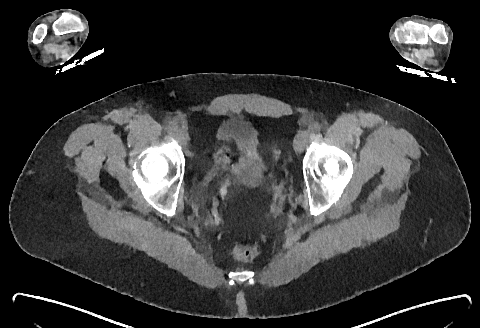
Transverse CT slice, soft-tissue window.
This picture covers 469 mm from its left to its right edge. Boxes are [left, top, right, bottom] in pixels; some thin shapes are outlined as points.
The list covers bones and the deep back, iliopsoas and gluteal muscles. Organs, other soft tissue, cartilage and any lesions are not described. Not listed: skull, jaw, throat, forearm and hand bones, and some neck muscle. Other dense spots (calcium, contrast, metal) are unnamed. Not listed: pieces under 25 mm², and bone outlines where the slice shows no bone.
Pelvis.
Anatomy:
- Left iliac bone and acetabulum: [302, 141, 353, 215]
- Right iliac bone and acetabulum: [134, 141, 184, 215]
- Coccyx or lowest sacrum: [229, 271, 253, 283]
- Left femur: [322, 155, 344, 177]
- Right femur: [139, 152, 172, 183]
- Left gluteus maximus: outline 393,203 397,203 400,213 397,225 386,235 328,256 289,281 273,284 265,278 267,271 282,256 321,229
- Right gluteus maximus: outline 93,203 146,220 174,234 212,266 217,281 212,285 201,284 144,250 102,235 88,219 88,206
- Left gluteus medius: [356, 149, 404, 212]
- Right gluteus medius: [73, 146, 115, 204]
- Left gluteus minimus: outline 373,139 380,145 374,172 351,202 336,207 358,170 365,146
- Right gluteus minimus: [108, 153, 143, 201]
- Left iliopsoas muscle: [318, 116, 363, 144]
- Right iliopsoas muscle: [128, 116, 166, 142]